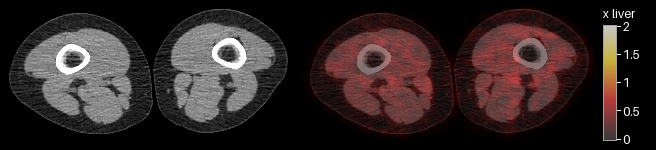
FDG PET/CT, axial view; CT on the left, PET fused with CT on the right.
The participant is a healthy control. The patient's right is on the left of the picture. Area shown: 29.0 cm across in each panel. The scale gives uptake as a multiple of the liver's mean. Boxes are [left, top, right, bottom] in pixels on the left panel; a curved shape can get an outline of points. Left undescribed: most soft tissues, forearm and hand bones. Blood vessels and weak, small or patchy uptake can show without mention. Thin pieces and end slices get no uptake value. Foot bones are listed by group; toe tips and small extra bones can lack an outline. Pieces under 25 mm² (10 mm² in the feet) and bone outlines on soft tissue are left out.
The slice passes through the thighs.
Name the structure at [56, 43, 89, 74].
Right femur, mean uptake 0.1 times the liver's.
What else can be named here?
Left femur: [212, 37, 246, 69]; mean uptake 0.1 times the liver's